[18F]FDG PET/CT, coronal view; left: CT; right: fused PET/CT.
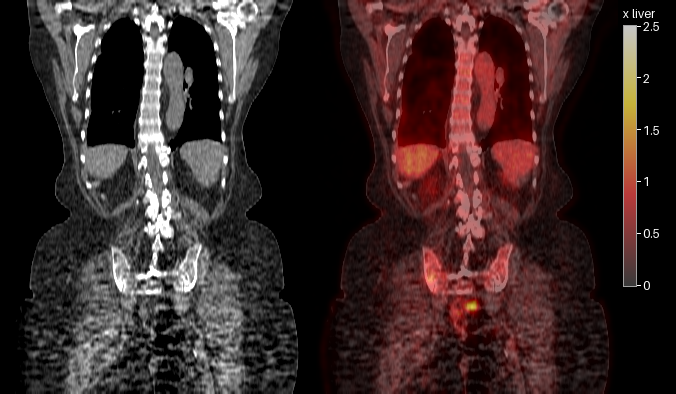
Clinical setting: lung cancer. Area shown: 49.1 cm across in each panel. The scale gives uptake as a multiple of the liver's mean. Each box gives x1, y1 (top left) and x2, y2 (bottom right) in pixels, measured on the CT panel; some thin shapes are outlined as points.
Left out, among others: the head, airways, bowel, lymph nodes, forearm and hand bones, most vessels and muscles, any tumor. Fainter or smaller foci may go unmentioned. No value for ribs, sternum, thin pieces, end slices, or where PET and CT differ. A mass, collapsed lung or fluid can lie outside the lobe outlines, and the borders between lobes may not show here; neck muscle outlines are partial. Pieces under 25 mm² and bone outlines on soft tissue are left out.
The plane lies in the back part of the trunk.
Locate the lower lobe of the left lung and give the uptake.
At x1=170 y1=72 x2=220 y2=149; about 0.4 x liver.
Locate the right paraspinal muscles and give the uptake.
At x1=114 y1=216 x2=148 y2=271 and x1=133 y1=0 x2=150 y2=18; about 0.3 x liver.
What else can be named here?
Sacrum: x1=123 y1=266 x2=184 y2=293; about 0.7 x liver
Right gluteus maximus: x1=68 y1=256 x2=121 y2=393; about 0.3 x liver
Spleen: x1=180 y1=141 x2=222 y2=187; about 0.8 x liver
Left ribs: x1=182 y1=9 x2=187 y2=12 and x1=168 y1=22 x2=170 y2=27 and x1=205 y1=25 x2=209 y2=33 and x1=163 y1=34 x2=166 y2=40 and x1=214 y1=44 x2=217 y2=49 and x1=216 y1=59 x2=220 y2=65 and x1=218 y1=75 x2=221 y2=80 and x1=219 y1=91 x2=222 y2=99 and x1=220 y1=109 x2=222 y2=118 and x1=222 y1=131 x2=225 y2=140 and x1=224 y1=156 x2=227 y2=165 and x1=222 y1=178 x2=225 y2=187
Left paraspinal muscles: outline 180,235 191,235 191,240 189,240 188,243 180,243 179,246 177,246 176,249 173,250 173,255 171,256 170,265 167,265 166,268 165,265 162,265 161,256 163,255 163,253 172,253 173,252 169,241 174,241 175,238 179,238 and x1=159 y1=0 x2=173 y2=15; about 0.4 x liver
Upper lobe of the right lung: x1=92 y1=19 x2=142 y2=87; about 0.2 x liver
Left scapula: outline 236,0 241,0 241,2 237,2 236,3 236,5 235,6 235,12 236,13 237,18 239,19 239,21 240,22 242,22 242,24 244,25 244,27 237,27 236,28 236,33 235,34 235,37 234,38 234,43 235,44 235,58 236,59 236,74 235,75 235,83 234,84 234,99 232,99 231,100 231,102 231,100 229,99 229,97 230,96 230,94 232,93 232,91 234,87 234,81 233,80 233,41 232,40 232,34 230,33 230,31 228,30 228,28 227,27 225,27 225,25 224,24 219,24 219,22 218,21 218,9 231,9 232,8 232,6 235,6 236,5; about 0.4 x liver
Left gluteus maximus: x1=197 y1=266 x2=242 y2=393; about 0.3 x liver
Left ischium: x1=193 y1=347 x2=196 y2=355
Right iliac bone: x1=111 y1=247 x2=129 y2=290; about 0.9 x liver
Left clavicle: x1=213 y1=0 x2=235 y2=8
Aorta: x1=163 y1=53 x2=184 y2=130; about 0.8 x liver
Left humerus: x1=237 y1=0 x2=256 y2=24; about 0.2 x liver
Left gluteus medius: x1=199 y1=250 x2=214 y2=280; about 0.2 x liver
Lower lobe of the right lung: x1=92 y1=63 x2=142 y2=146; about 0.4 x liver
Upper lobe of the left lung: x1=169 y1=16 x2=217 y2=87; about 0.2 x liver
Vertebrae (parts of 17 levels): x1=152 y1=3 x2=157 y2=15 and x1=169 y1=6 x2=174 y2=12 and x1=134 y1=9 x2=137 y2=15 and x1=145 y1=16 x2=162 y2=21 and x1=142 y1=22 x2=149 y2=30 and x1=158 y1=22 x2=164 y2=30 and x1=146 y1=38 x2=163 y2=52 and x1=145 y1=53 x2=162 y2=65 and x1=145 y1=66 x2=160 y2=80 and x1=142 y1=81 x2=159 y2=93 and x1=141 y1=94 x2=159 y2=105 and x1=139 y1=106 x2=159 y2=121 and x1=138 y1=122 x2=161 y2=137 and x1=139 y1=138 x2=164 y2=152 and x1=159 y1=153 x2=165 y2=165 and x1=141 y1=156 x2=146 y2=168 and x1=163 y1=172 x2=167 y2=183 and x1=145 y1=175 x2=151 y2=187 and x1=143 y1=191 x2=158 y2=218 and x1=163 y1=191 x2=170 y2=205 and x1=145 y1=206 x2=150 y2=215 and outline 167,206 170,206 174,213 180,213 179,218 168,219 168,234 166,237 159,227 155,234 149,234 149,222 150,225 154,225 158,216 162,216 163,222 166,221 and x1=144 y1=225 x2=147 y2=230 and x1=169 y1=228 x2=173 y2=237 and x1=152 y1=235 x2=162 y2=249 and x1=152 y1=253 x2=157 y2=262; about 0.8 x liver
Right scapula: outline 74,25 90,28 86,33 81,34 77,44 77,71 74,75 74,90 76,91 77,99 73,99 73,78 76,65 75,47 77,43 and x1=56 y1=3 x2=71 y2=15; about 0.5 x liver
Liver: x1=86 y1=144 x2=126 y2=177; mean uptake on this slice 1.1 times the whole liver's mean
Right gluteus medius: x1=104 y1=253 x2=109 y2=265
Right ribs: x1=136 y1=19 x2=139 y2=24 and x1=103 y1=25 x2=108 y2=30 and x1=143 y1=34 x2=146 y2=40 and x1=95 y1=38 x2=99 y2=46 and x1=92 y1=56 x2=95 y2=62 and x1=88 y1=72 x2=91 y2=80 and x1=86 y1=91 x2=88 y2=99 and x1=85 y1=109 x2=88 y2=118 and x1=81 y1=131 x2=84 y2=140 and x1=81 y1=156 x2=83 y2=162 and x1=138 y1=163 x2=140 y2=168 and x1=86 y1=181 x2=90 y2=187
Left iliac bone: x1=180 y1=244 x2=200 y2=290; about 0.7 x liver